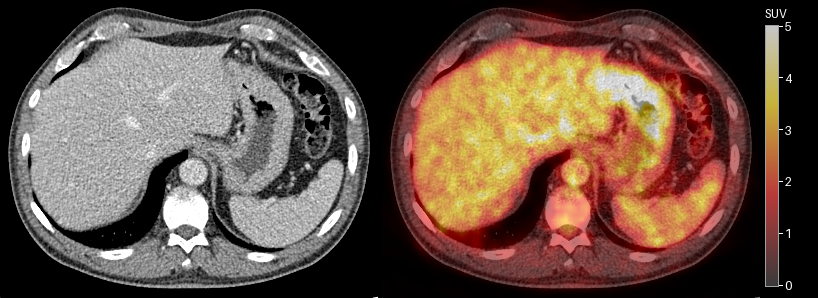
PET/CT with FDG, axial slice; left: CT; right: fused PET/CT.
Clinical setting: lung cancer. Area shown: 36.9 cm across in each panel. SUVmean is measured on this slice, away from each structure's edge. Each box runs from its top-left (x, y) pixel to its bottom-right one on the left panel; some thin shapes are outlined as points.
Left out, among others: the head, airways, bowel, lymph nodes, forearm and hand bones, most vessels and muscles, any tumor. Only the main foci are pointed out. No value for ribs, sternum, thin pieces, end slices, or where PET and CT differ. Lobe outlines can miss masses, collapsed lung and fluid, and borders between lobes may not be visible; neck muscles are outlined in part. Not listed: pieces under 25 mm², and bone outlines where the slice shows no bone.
Level of the lung bases and upper abdomen.
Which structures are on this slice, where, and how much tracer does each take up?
On this slice:
Liver: (30, 39) to (234, 230); SUVmean 3.2
Left lower lobe: (216, 219) to (246, 246)
Right lower lobe: outline (181, 153) (185, 153) (185, 157) (163, 176) (159, 210) (139, 240) (125, 246) (95, 247) (64, 234) (63, 231) (98, 230) (131, 216) (146, 198) (153, 171); SUVmean 0.5
Spleen: (229, 159) to (343, 247); SUVmean 2.6
Stomach: (201, 57) to (292, 192); SUVmean 3.4; in or next to it: peak above SUV 5, the top of the scale
Aorta: (180, 158) to (206, 184); SUVmean 2.9
Inferior vena cava: (146, 142) to (162, 160); SUVmean 2.6
Left deep back muscles: (193, 245) to (251, 274); SUVmean 0.8
Right deep back muscles: (124, 245) to (182, 274); SUVmean 0.9
Vertebra: (164, 199) to (208, 227) and (169, 235) to (206, 252); SUVmean 2.3
Right ribs: (56, 59) to (66, 69) and (30, 90) to (38, 106) and (23, 133) to (28, 153) and (30, 202) to (51, 229) and (99, 250) to (131, 258)
Left ribs: (311, 61) to (328, 73) and (346, 98) to (354, 117) and (349, 145) to (356, 170) and (320, 210) to (340, 234) and (249, 253) to (274, 261)